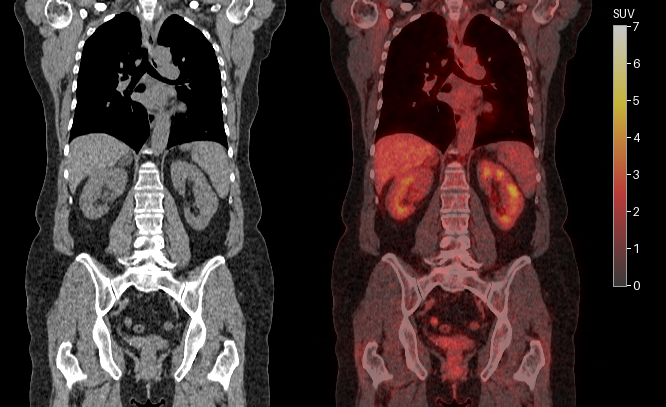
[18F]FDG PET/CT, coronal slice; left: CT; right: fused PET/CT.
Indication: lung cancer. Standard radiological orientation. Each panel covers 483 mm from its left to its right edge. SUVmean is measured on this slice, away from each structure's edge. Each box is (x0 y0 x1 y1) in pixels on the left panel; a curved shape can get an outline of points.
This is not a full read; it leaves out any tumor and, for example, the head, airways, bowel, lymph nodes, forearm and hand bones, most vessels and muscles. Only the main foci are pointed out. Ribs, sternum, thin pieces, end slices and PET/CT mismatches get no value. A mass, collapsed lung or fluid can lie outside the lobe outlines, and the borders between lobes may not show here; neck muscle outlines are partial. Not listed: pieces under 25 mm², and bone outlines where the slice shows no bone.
The plane lies in the middle of the trunk.
[{"structure": "right adrenal gland", "location": "(126 152 132 164)"}, {"structure": "left kidney", "location": "(170 161 217 230)", "uptake": "SUVmean 2.6, similar to the liver"}, {"structure": "right kidney", "location": "(79 169 126 218)", "uptake": "SUVmean 2.5, similar to the liver"}, {"structure": "liver", "location": "(68 133 129 194)", "uptake": "SUVmean 2.6"}, {"structure": "left lower lobe", "location": "(168 96 226 147)", "uptake": "SUVmean 0.5, well below the liver"}, {"structure": "right lower lobe", "location": "(70 90 148 151) and (136 86 143 91)", "uptake": "SUVmean 0.5, well below the liver"}, {"structure": "right middle lobe", "location": "(76 83 116 95)"}, {"structure": "left upper lobe", "location": "(159 15 221 100)", "uptake": "SUVmean 0.5, well below the liver"}, {"structure": "right upper lobe", "location": "(77 13 140 85) and (123 75 125 78)", "uptake": "SUVmean 0.5, well below the liver"}, {"structure": "spleen", "location": "(192 141 228 198)", "uptake": "SUVmean 1.7, below the liver"}, {"structure": "stomach", "location": "(180 144 190 149)"}, {"structure": "left atrium", "location": "(140 88 163 108)", "uptake": "SUVmean 2.0, below the liver"}, {"structure": "aorta", "location": "(150 113 169 155) and (154 47 170 63)", "uptake": "SUVmean 1.8, below the liver"}, {"structure": "pulmonary artery", "location": "(161 66 178 78)", "uptake": "SUVmean 1.8, below the liver"}, {"structure": "right gluteus maximus", "location": "(50 317 55 331)"}, {"structure": "left gluteus medius", "location": "(206 266 240 338)", "uptake": "SUVmean 0.7"}, {"structure": "right gluteus medius", "location": "(51 261 91 344)", "uptake": "SUVmean 0.7"}, {"structure": "left gluteus minimus", "location": "(207 319 219 337)"}, {"structure": "right gluteus minimus", "location": "(81 334 83 337)"}, {"structure": "left psoas", "location": "(164 191 188 263)", "uptake": "SUVmean 0.8"}, {"structure": "left iliacus", "location": "(189 268 198 278)"}, {"structure": "right psoas", "location": "(109 191 132 256)", "uptake": "SUVmean 0.8"}, {"structure": "right iliacus", "location": "(98 264 104 271)"}, {"structure": "left ilium, acetabulum and ischium", "location": "outline 217,255 223,257 224,263 220,263 207,276 200,298 200,316 205,326 205,337 200,348 193,356 189,368 178,382 174,378 174,373 182,363 185,338 191,322 189,313 180,303 182,289 186,283 200,278 206,264", "uptake": "SUVmean 1.0"}, {"structure": "right ilium and ischium", "location": "outline 80,253 85,253 100,275 108,279 111,292 114,294 115,299 111,307 102,315 101,320 108,332 111,359 120,371 118,378 114,378 106,368 102,367 98,347 92,338 92,328 97,318 95,285 86,266 75,260 75,257", "uptake": "SUVmean 0.9"}, {"structure": "sacrum", "location": "(111 266 182 299)", "uptake": "SUVmean 1.1"}, {"structure": "left clavicle", "location": "(190 2 196 7)"}, {"structure": "right clavicle", "location": "(95 4 105 10)"}, {"structure": "left femur", "location": "(208 339 237 389)", "uptake": "SUVmean 0.8"}, {"structure": "right femur", "location": "(56 343 85 389)", "uptake": "SUVmean 0.7"}, {"structure": "left humerus", "location": "(226 0 251 23)", "uptake": "SUVmean 0.9"}, {"structure": "right humerus", "location": "(45 0 71 27)", "uptake": "SUVmean 0.8"}, {"structure": "left scapula", "location": "(212 4 218 10)"}, {"structure": "right scapula", "location": "(80 9 86 18)"}, {"structure": "vertebrae (parts of 8 levels)", "location": "(139 0 155 3) and (142 4 153 16) and (144 161 151 166) and (134 169 162 188) and (134 193 163 211) and (134 214 162 233) and (134 234 163 254) and (120 253 170 269)", "uptake": "SUVmean 1.5"}, {"structure": "right ribs", "location": "(103 15 113 22) and (87 28 94 35) and (78 41 83 48) and (75 53 80 59) and (73 66 77 74) and (72 81 75 91) and (72 99 75 110) and (68 120 71 130) and (64 144 67 155) and (64 171 67 177) and (70 197 71 202)"}, {"structure": "left ribs", "location": "(184 19 193 25) and (202 32 209 38) and (213 45 218 52) and (217 58 223 65) and (221 71 225 80) and (222 86 226 97) and (222 103 226 115) and (224 126 228 136) and (229 146 231 157) and (230 173 233 181) and (229 197 231 202)"}]
On PET there is increased uptake at (203 186 210 194), in or next to the left kidney (peak SUV 4.8 in this picture).